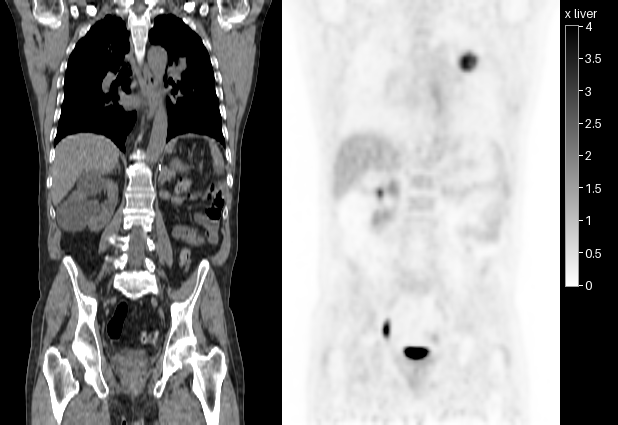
18F-FDG PET/CT, coronal view; left: CT; right: PET, darker meaning more uptake.
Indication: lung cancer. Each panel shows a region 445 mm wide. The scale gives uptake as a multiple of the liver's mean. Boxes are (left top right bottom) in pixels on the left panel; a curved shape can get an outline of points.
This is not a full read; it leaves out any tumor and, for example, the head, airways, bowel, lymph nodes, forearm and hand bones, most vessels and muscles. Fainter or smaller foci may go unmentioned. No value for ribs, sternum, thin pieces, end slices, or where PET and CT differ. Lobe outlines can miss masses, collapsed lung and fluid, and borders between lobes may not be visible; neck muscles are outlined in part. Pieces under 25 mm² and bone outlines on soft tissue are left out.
The plane lies in the back part of the trunk.
Right adrenal gland at (112 162 120 174). Urinary bladder, (122 350 144 358), peak above 4 times the liver's mean, the top of the scale. Right kidney (80 178 118 230): mean uptake 1.1 times the liver's. Liver, (52 134 118 202), mean uptake on this slice 1.0 times the whole liver's mean. The left lower lobe is at (167 69 224 146), mean uptake 0.2 times the liver's. Right lower lobe, (55 69 135 149) and (122 81 128 93) and (112 69 117 71), mean uptake 0.2 times the liver's. Right middle lobe: (67 69 71 71). Left upper lobe (149 12 211 68): mean uptake 0.3 times the liver's. Right upper lobe (68 16 128 68): mean uptake 0.2 times the liver's. Pancreas, (159 166 175 183), mean uptake 0.5 times the liver's. Spleen at (209 141 224 174) and (167 141 175 152). Left atrium at (130 100 134 102). Aorta, (146 94 167 161) and (148 47 166 83), mean uptake 0.7 times the liver's. Pulmonary artery: (169 69 178 77). Left gluteus medius, (201 272 224 346), mean uptake 0.3 times the liver's. Right gluteus medius (43 266 68 349): mean uptake 0.3 times the liver's. The left gluteus minimus is at (192 300 206 346). Right gluteus minimus, outline 72,297 77,306 77,324 69,343 66,343 65,346 56,346 65,333 69,321, mean uptake 0.4 times the liver's. The left psoas is at (155 206 171 265), mean uptake 0.2 times the liver's. The left iliacus is at (175 275 196 302), mean uptake 0.3 times the liver's. Right psoas, outline 119,206 121,208 118,227 112,236 107,237 106,249 101,249 103,231 113,216 116,215 116,209, mean uptake 0.4 times the liver's. Right iliopsoas at (80 275 93 296). The left ilium, acetabulum and ischium are at outline 203,259 208,262 207,274 191,312 191,330 196,343 194,346 186,346 185,349 181,350 179,353 181,359 180,368 176,368 169,375 160,396 154,396 154,384 155,381 160,381 162,377 165,350 172,327 171,306 173,303 183,303 184,300 188,300 192,296 197,283 200,262, mean uptake 0.4 times the liver's. The right ilium, acetabulum and ischium are at outline 64,256 70,256 71,261 74,262 77,272 77,286 80,293 84,294 85,297 90,297 91,300 95,300 96,303 93,330 98,344 101,377 107,387 107,396 103,396 102,399 94,390 92,384 87,383 85,380 85,366 82,365 72,346 75,340 75,331 78,327 79,309 71,278 64,265, mean uptake 0.5 times the liver's. Sacrum (114 272 156 296): mean uptake 0.7 times the liver's. Left clavicle: (184 3 194 11). Right clavicle: (87 6 95 15). Left femur (176 344 225 424): mean uptake 0.2 times the liver's. Right femur (43 347 78 424): mean uptake 0.3 times the liver's. The left humerus is at (217 0 248 24), mean uptake 0.2 times the liver's. Right humerus, (34 0 63 24), mean uptake 0.2 times the liver's. The left scapula is at (218 16 232 30) and (200 6 207 15). The right scapula is at (71 6 77 18) and (50 22 60 27). Vertebrae (parts of 11 levels) (114 0 132 5) and (145 0 160 5) and (128 9 149 27) and (131 28 147 40) and (133 41 145 52) and (136 53 142 58) and (130 162 148 171) and (127 172 153 190) and (123 194 153 215) and (124 216 152 230) and (110 234 128 249) and (147 237 153 249) and (106 253 126 268) and (146 259 154 271) and (140 272 148 274): mean uptake 0.7 times the liver's. Right ribs: (116 6 126 18) and (79 28 88 36) and (67 47 73 52) and (61 62 66 71) and (57 78 63 86) and (57 94 62 102) and (54 109 59 121) and (50 128 55 140) and (50 150 54 161) and (47 178 51 186) and (50 206 54 215). Left ribs: (149 6 161 18) and (184 19 195 30) and (203 41 210 49) and (211 59 217 68) and (215 75 221 83) and (216 87 222 99) and (219 106 225 118) and (222 128 227 140) and (226 150 230 161) and (228 175 232 186) and (223 206 227 218).
Increased uptake in or close to the right kidney lies at (96 191 100 196); peak uptake 2.9 times the liver's mean.
Focal uptake in the left lung field, in or next to the left upper lobe, at (176 53 195 71): peak uptake 3.9 times the liver's mean.
There is increased uptake outside the named organs at (101 322 107 336) (peak above 4 times the liver's mean, the top of the scale).